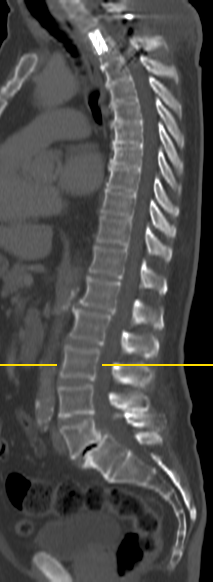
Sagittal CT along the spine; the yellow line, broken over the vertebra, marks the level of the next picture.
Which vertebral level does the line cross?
Level: L3.
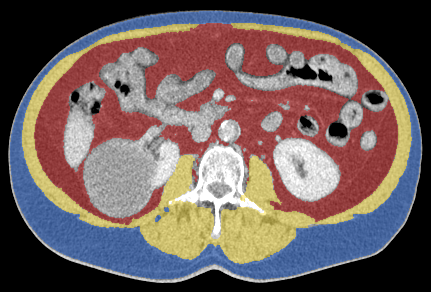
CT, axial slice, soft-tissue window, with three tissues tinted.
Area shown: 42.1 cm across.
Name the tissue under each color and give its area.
Red: visceral fat, 266 cm²
Blue: subcutaneous fat, 183 cm²
Yellow: skeletal muscle, 158 cm²